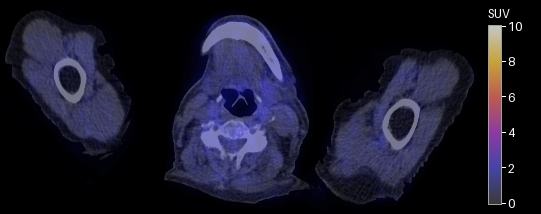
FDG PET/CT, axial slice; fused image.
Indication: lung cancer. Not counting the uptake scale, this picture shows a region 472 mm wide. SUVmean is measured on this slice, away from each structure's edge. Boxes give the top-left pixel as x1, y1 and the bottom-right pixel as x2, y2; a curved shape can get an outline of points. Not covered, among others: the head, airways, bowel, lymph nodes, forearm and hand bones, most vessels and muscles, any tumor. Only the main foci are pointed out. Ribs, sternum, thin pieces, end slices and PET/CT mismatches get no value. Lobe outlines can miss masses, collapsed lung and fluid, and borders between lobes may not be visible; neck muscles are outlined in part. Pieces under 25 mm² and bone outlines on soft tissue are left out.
Level of the middle cervical spine.
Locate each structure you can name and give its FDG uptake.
The left humerus is at x1=382 y1=98 x2=418 y2=150, SUVmean about 0.4. Right humerus, x1=54 y1=58 x2=85 y2=103, SUVmean about 0.5. Cervical vertebra, x1=201 y1=120 x2=265 y2=167, SUVmean about 1.8.